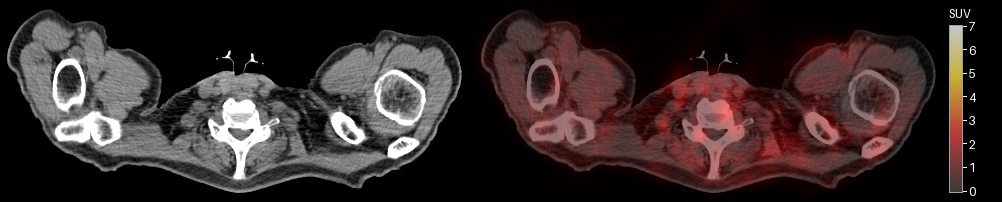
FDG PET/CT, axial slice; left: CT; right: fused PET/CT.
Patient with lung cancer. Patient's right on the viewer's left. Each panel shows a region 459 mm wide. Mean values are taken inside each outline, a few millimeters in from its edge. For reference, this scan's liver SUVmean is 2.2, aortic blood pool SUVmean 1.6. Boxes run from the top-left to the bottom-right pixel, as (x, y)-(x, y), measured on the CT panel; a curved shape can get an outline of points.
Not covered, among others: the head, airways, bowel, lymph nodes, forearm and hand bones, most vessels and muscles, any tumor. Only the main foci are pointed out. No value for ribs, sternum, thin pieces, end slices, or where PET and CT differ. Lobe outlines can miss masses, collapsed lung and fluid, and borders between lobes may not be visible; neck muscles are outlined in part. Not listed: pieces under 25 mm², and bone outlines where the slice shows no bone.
Level of the lower cervical spine.
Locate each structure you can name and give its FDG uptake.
| Structure | Location | Uptake |
|---|---|---|
| left deep back muscles (part) | (248, 142)-(279, 169) | SUVmean about 1.0 |
| right deep back muscles (part) | (195, 139)-(230, 166) | SUVmean about 1.2 |
| left clavicle | (332, 113)-(366, 144) | SUVmean about 1.1 |
| right clavicle | (91, 112)-(119, 144) | SUVmean about 0.8 |
| left humerus | (375, 69)-(424, 125) | SUVmean about 0.6 |
| right humerus | (53, 57)-(84, 113) | SUVmean about 0.5 |
| left scapula | (388, 136)-(418, 157) | SUVmean about 1.4 |
| right scapula | (56, 105)-(94, 141) | SUVmean about 0.9 |
| cervical vertebrae (parts of two levels) | (223, 99)-(254, 112) and outline (223, 111) (234, 122) (248, 122) (255, 111) (260, 126) (272, 119) (279, 120) (271, 125) (267, 138) (255, 141) (248, 148) (243, 157) (243, 178) (234, 176) (237, 170) (234, 148) (227, 141) (212, 136) (209, 127) (209, 120) (220, 126) (224, 124) | SUVmean about 1.4 |